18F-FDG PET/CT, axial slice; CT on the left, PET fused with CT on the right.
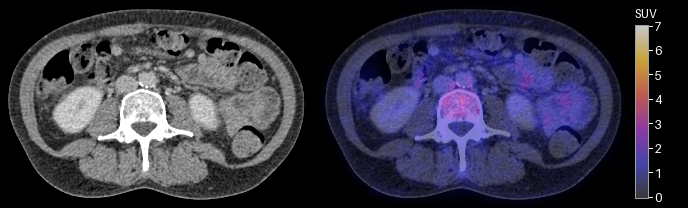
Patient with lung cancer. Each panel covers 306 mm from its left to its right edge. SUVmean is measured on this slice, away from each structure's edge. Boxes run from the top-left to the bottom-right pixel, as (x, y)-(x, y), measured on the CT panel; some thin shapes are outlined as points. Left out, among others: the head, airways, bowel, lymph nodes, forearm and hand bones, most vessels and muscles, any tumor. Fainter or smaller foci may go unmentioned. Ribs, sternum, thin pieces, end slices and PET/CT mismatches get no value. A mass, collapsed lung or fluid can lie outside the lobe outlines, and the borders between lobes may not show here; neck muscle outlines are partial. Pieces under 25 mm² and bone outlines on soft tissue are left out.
Abdomen.
The left kidney is at (189, 94)-(217, 128). Right kidney: (54, 86)-(102, 131). The aorta is at (145, 75)-(151, 84). Left common iliac artery at (151, 78)-(154, 85). The inferior vena cava is at (115, 75)-(137, 91), SUVmean about 1.6. Left deep back muscles (152, 140)-(204, 184): SUVmean about 0.6. Right deep back muscles, (81, 145)-(140, 182), SUVmean about 0.7. Left psoas, (168, 95)-(197, 130), SUVmean about 0.6. Right psoas (89, 98)-(117, 133): SUVmean about 0.8. Vertebra outline (138, 89) (154, 92) (162, 98) (165, 120) (171, 128) (191, 132) (191, 136) (178, 133) (162, 139) (152, 137) (147, 146) (147, 170) (143, 170) (139, 140) (98, 139) (118, 130) (121, 100): SUVmean about 2.2.